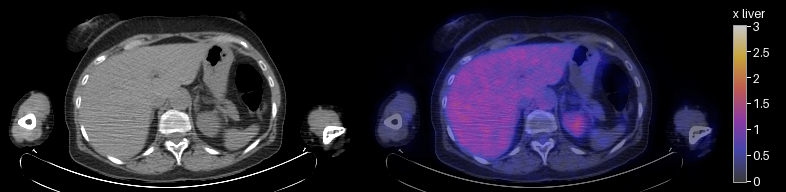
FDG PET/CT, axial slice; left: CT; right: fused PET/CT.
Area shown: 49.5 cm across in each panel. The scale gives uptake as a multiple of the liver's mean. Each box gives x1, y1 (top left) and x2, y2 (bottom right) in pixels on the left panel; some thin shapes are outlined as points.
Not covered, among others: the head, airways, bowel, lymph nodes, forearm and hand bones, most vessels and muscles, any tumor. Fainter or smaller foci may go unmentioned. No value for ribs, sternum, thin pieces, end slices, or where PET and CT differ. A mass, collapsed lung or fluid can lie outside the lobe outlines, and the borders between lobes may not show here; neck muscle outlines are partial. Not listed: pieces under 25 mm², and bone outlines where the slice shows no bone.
Abdomen.
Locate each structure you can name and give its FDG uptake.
Anatomy and uptake:
Left adrenal gland: x1=195 y1=104 x2=197 y2=110
Right adrenal gland: x1=151 y1=109 x2=154 y2=120
Left kidney: x1=197 y1=113 x2=219 y2=136; mean uptake 1.1 times the liver's
Liver: x1=81 y1=42 x2=211 y2=157; here 1.0 times the whole liver's mean
Pancreas: x1=225 y1=102 x2=239 y2=120
Spleen: x1=224 y1=125 x2=258 y2=150; mean uptake 0.4 times the liver's
Stomach: x1=202 y1=45 x2=233 y2=101; mean uptake 0.5 times the liver's
Aorta: x1=170 y1=90 x2=190 y2=109; mean uptake 0.8 times the liver's
Inferior vena cava: x1=152 y1=96 x2=165 y2=106
Left deep back muscles: x1=183 y1=148 x2=228 y2=169; mean uptake 0.3 times the liver's
Right deep back muscles: x1=132 y1=152 x2=173 y2=171; mean uptake 0.4 times the liver's
Left humerus: x1=323 y1=126 x2=343 y2=143; mean uptake 0.1 times the liver's
Right humerus: x1=18 y1=114 x2=35 y2=128; mean uptake 0.2 times the liver's
Vertebrae (parts of two levels): x1=162 y1=110 x2=187 y2=119 and x1=160 y1=127 x2=183 y2=133 and x1=167 y1=142 x2=186 y2=164
Right ribs: x1=95 y1=57 x2=103 y2=63 and x1=82 y1=75 x2=87 y2=84 and x1=76 y1=97 x2=80 y2=106 and x1=81 y1=126 x2=87 y2=140 and x1=143 y1=147 x2=154 y2=154 and x1=108 y1=156 x2=122 y2=163
Left ribs: x1=259 y1=61 x2=265 y2=69 and x1=269 y1=77 x2=273 y2=85 and x1=272 y1=103 x2=276 y2=115 and x1=245 y1=140 x2=258 y2=152 and x1=204 y1=148 x2=219 y2=153